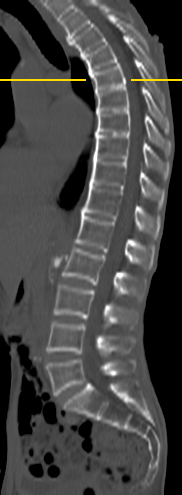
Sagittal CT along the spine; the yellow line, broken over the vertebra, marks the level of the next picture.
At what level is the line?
The slice is at T7.
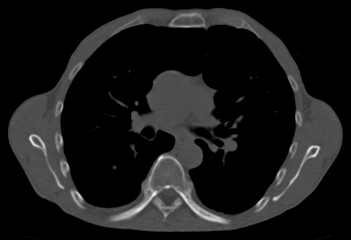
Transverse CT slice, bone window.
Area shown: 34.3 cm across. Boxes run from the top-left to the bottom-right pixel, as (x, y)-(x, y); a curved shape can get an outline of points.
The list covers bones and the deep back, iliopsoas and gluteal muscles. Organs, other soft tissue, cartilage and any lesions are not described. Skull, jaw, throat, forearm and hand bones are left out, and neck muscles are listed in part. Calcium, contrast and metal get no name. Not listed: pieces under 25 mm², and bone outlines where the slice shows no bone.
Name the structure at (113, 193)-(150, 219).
Right rib 8.
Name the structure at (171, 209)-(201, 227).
Left paraspinal muscles.
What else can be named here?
Right rib 5: (56, 134)-(62, 151)
Left scapula: outline (311, 145) (319, 147) (318, 153) (304, 162) (294, 181) (276, 200) (273, 200) (272, 198) (279, 194) (294, 176) (307, 148)
Right rib 7: (71, 191)-(84, 208)
Sternum: (169, 12)-(205, 27)
Left rib 7: (254, 197)-(267, 211)
Right paraspinal muscles: (137, 208)-(161, 225)
Right scapula: outline (31, 134) (38, 135) (44, 142) (48, 162) (63, 188) (58, 186) (43, 152) (31, 144) (29, 140)
Right rib 2: (111, 17)-(139, 34)
Left rib 3: (288, 75)-(296, 90)
Right rib 3: (69, 62)-(81, 79)
Left rib 8: outline (189, 189) (191, 198) (200, 207) (221, 217) (225, 222) (210, 221) (196, 214) (183, 199)
Left rib 2: (237, 20)-(258, 36)
T7: (148, 154)-(185, 195) and (153, 200)-(181, 216)
Part of T8: (174, 199)-(181, 204)
Left rib 6: (276, 168)-(286, 185)
Left rib 5: (290, 143)-(296, 158)
Right rib 4: (56, 102)-(62, 116)
Left rib 4: (296, 112)-(301, 125)
Right rib 6: (60, 162)-(68, 176)